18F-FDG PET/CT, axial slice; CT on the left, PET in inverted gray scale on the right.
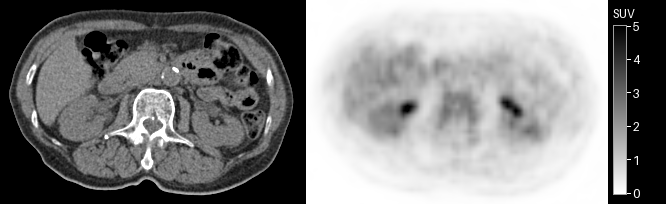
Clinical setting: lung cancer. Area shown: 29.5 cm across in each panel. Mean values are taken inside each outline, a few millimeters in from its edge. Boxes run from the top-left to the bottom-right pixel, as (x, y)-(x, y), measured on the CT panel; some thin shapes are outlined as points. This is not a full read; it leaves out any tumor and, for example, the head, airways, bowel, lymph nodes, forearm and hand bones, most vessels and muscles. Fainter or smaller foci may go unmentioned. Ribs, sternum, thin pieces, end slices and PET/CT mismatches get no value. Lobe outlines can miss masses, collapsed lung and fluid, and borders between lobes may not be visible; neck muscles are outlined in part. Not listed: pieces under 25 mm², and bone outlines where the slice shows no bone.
Abdominal level.
The left kidney is at (192, 111)-(242, 145), SUVmean 2.0. Right kidney (59, 95)-(105, 139): SUVmean 2.2. Liver (35, 37)-(90, 124): SUVmean 1.8. Pancreas, (117, 51)-(153, 74), SUVmean 1.7. Aorta, (162, 68)-(181, 85), SUVmean 1.5. Inferior vena cava: (129, 74)-(148, 84). Left deep back muscles, (156, 145)-(218, 181), SUVmean 0.7. Right deep back muscles, (77, 139)-(141, 175), SUVmean 0.6. The left psoas is at (179, 100)-(188, 130). The right psoas is at (117, 99)-(127, 124). Vertebrae (parts of two levels) outline (143, 89) (161, 89) (170, 94) (173, 102) (171, 128) (191, 145) (166, 141) (159, 134) (151, 138) (163, 127) (158, 118) (143, 119) (141, 124) (145, 131) (137, 133) (135, 138) (124, 134) (111, 134) (105, 138) (109, 132) (125, 128) (132, 121) (134, 102) and (136, 135)-(141, 142) and (142, 151)-(151, 168): SUVmean 2.3. Right ribs: (26, 65)-(34, 82) and (32, 111)-(36, 125). Left ribs at (268, 69)-(272, 84) and (265, 117)-(270, 130).
On PET there is increased uptake at (196, 100)-(213, 115), in or next to the left kidney (peak above SUV 5, the top of the scale). On PET there is increased uptake at (96, 104)-(106, 113), in or next to the right kidney (peak above SUV 5, the top of the scale).